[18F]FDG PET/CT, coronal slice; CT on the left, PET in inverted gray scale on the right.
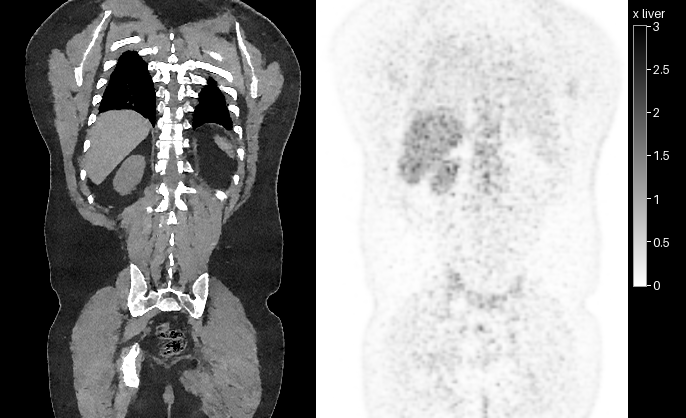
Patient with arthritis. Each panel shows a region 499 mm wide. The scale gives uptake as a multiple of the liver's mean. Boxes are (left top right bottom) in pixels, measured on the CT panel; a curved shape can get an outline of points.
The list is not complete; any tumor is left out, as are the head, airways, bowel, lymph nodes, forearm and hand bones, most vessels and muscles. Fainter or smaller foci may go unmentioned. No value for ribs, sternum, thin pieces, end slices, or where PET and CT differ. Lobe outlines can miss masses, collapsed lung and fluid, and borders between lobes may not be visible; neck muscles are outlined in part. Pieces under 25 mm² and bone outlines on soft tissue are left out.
The plane lies in the back part of the trunk.
The right kidney is at (113 154 144 193). Liver, (85 109 148 183), here 0.9 times the whole liver's mean. The left lower lobe is at (193 79 231 128), mean uptake 0.4 times the liver's. The right lower lobe is at (99 54 154 124), mean uptake 0.3 times the liver's. Right upper lobe at (119 51 134 58). The spleen is at (214 135 233 155). The left deep back muscles are at (173 195 218 289) and (175 33 198 62), mean uptake 0.2 times the liver's. The right deep back muscles are at (127 214 168 287) and (148 30 170 60), mean uptake 0.2 times the liver's. The left gluteus maximus is at (185 282 257 417), mean uptake 0.2 times the liver's. Right gluteus maximus, (72 287 118 417), mean uptake 0.2 times the liver's. The right gluteus medius is at (116 268 129 296), mean uptake 0.2 times the liver's. Left ilium, (193 273 207 316), mean uptake 0.5 times the liver's. The right ilium is at (127 264 146 314), mean uptake 0.5 times the liver's. Right ischium (122 344 137 387): mean uptake 0.2 times the liver's. The sacrum is at outline 168,280 170,288 189,295 193,300 195,299 197,317 194,317 182,306 178,295 173,291 161,292 159,301 166,298 174,299 179,305 179,309 161,309 158,306 152,306 140,313 141,298 146,297 151,290 156,292 158,289 167,288, mean uptake 0.4 times the liver's. Left scapula at outline 238,30 238,33 240,36 240,39 241,40 242,40 242,43 244,45 244,47 247,51 247,54 249,56 249,63 250,64 251,64 251,68 252,69 252,72 253,73 254,73 254,77 255,78 256,78 256,95 252,95 251,94 250,94 250,84 251,84 252,83 252,69 251,68 250,68 250,65 246,58 246,56 244,54 244,53 243,52 243,50 242,49 241,49 241,48 240,47 240,44 239,43 239,40 238,39. Right scapula: outline 105,10 108,13 82,61 81,83 77,84 75,69 80,65 85,51 93,39 94,31 104,17. Vertebrae (parts of 15 levels) (170 33 173 39) and (171 44 174 50) and (152 48 156 53) and (168 54 176 62) and (155 59 193 74) and (161 73 168 82) and (178 74 190 84) and (178 85 184 98) and (166 90 168 99) and (177 106 182 118) and (161 108 170 120) and (159 123 171 138) and (173 123 181 138) and (157 140 170 155) and (173 140 181 152) and (158 160 165 172) and (178 160 182 170) and outline 180,180 185,186 190,186 195,189 195,192 184,192 182,190 179,193 179,207 175,204 175,190 177,189 and (158 183 167 208) and (155 199 164 211) and (182 200 186 208) and (146 206 151 211) and (168 210 176 223) and (169 233 173 244) and (169 254 172 264) and (168 268 171 276): mean uptake 0.7 times the liver's. Right ribs: outline 135,36 139,39 138,42 129,42 122,44 112,50 113,44 127,38 134,38 and (138 48 150 54) and (104 61 114 70) and (148 61 154 70) and (152 73 159 82) and (96 79 105 88) and (157 86 162 98) and (93 95 100 104) and (158 101 162 112) and (88 114 95 124) and (158 120 160 127) and (84 140 89 150) and (155 165 158 172) and (80 170 84 179) and (88 196 92 203). The left ribs are at (211 54 219 60) and outline 196,61 226,71 231,76 231,80 225,78 223,75 211,72 210,70 195,67 and (190 74 205 84) and (185 86 196 97) and (223 88 235 98) and (183 101 192 112) and (228 105 237 115) and (183 120 189 128) and (233 125 241 138) and (183 139 187 147) and (237 148 243 159) and (184 163 191 172) and (233 174 237 184) and (216 191 225 199).